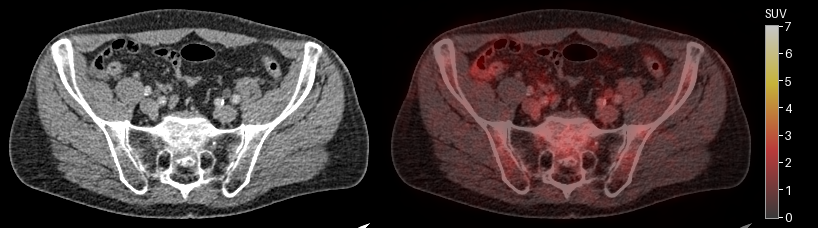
[18F]FDG PET/CT, transverse slice; left: CT; right: fused PET/CT.
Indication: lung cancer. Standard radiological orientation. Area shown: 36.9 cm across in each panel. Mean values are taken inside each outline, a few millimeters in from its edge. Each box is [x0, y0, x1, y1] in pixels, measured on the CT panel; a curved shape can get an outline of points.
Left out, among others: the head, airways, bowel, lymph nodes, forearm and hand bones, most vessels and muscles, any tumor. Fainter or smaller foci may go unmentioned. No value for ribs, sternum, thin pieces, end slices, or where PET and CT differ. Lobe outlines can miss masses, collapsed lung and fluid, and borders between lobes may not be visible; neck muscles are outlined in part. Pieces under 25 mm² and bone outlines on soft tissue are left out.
Pelvic level.
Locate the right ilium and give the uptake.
Outline 60,39 72,43 76,84 88,104 108,120 125,122 124,141 141,173 139,184 145,187 144,192 134,192 120,179 105,133 63,84 53,58 53,45; SUVmean 1.1.
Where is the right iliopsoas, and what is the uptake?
At [76, 62, 142, 119]; SUVmean 0.7.
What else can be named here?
Right gluteus maximus: [51, 144, 125, 198]; SUVmean 0.5
Left gluteus minimus: outline 320,74 321,89 312,107 304,115 287,122 288,117 302,104; SUVmean 0.6
Left iliac vein: [216, 105, 236, 121]; SUVmean 1.2
Right iliac vein: [140, 99, 156, 113]
Left gluteus maximus: [246, 150, 326, 196]; SUVmean 0.5
Left ilium: outline 307,42 316,43 321,48 309,92 299,106 262,140 249,181 235,195 226,196 222,190 223,182 233,169 245,141 243,127 269,122 287,106 302,73; SUVmean 1.0
Right deep back muscles: [150, 182, 178, 203]; SUVmean 0.7
Left gluteus medius: outline 328,73 336,74 341,85 341,109 329,135 283,153 269,164 257,166 268,140 316,106 325,89; SUVmean 0.6
Sacrum: [126, 116, 244, 198]; SUVmean 1.1
Left deep back muscles: [193, 187, 218, 204]; SUVmean 0.8
Right iliac artery: [143, 87, 150, 95]
Right gluteus minimus: outline 51,63 84,116 68,106 57,93 51,75
Left iliac artery: [231, 94, 239, 102]
Left iliopsoas: [236, 56, 302, 121]; SUVmean 0.8
Right gluteus medius: outline 42,76 50,80 64,106 101,137 109,150 107,161 93,158 45,129 37,106 37,80; SUVmean 0.6